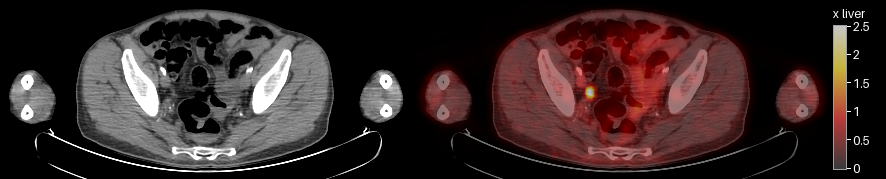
PET/CT with FDG, axial slice; left: CT; right: fused PET/CT.
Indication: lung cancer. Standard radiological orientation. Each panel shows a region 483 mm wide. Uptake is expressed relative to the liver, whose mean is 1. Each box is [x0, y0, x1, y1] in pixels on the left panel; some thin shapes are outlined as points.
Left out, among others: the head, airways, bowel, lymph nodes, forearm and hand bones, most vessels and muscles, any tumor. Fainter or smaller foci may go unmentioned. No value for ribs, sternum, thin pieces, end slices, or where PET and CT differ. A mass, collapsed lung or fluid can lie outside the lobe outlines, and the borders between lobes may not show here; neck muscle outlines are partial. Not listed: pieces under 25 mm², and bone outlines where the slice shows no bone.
The slice passes through the pelvis.
The left external iliac artery is at [246, 67, 252, 74]. Right external iliac artery at [160, 68, 165, 74]. The left external iliac vein is at [240, 74, 249, 88]. The right iliac vein is at [160, 76, 169, 87]. Left gluteus maximus outline 315,108 319,108 319,112 308,132 250,154 241,154 248,142 265,127: mean uptake 0.3 times the liver's. Right gluteus maximus, outline 88,101 144,129 164,143 170,155 160,156 100,130 91,118, mean uptake 0.3 times the liver's. Left gluteus medius outline 308,48 318,52 324,65 325,89 321,105 287,118 269,121 270,116 291,100 304,85 308,76 304,50: mean uptake 0.3 times the liver's. Right gluteus medius, [83, 47, 123, 111] and [128, 113, 142, 123], mean uptake 0.4 times the liver's. The left gluteus minimus is at outline 301,49 303,77 291,96 282,104 276,105 292,75 294,54, mean uptake 0.3 times the liver's. Right gluteus minimus outline 109,46 117,51 120,77 138,108 123,100 109,80 105,69: mean uptake 0.3 times the liver's. The left iliopsoas is at outline 281,38 287,40 289,46 259,79 253,80 251,76 258,61, mean uptake 0.3 times the liver's. Right iliopsoas outline 125,38 134,42 154,66 156,81 146,76 132,53 123,45: mean uptake 0.4 times the liver's. The left ilium is at [252, 50, 290, 112], mean uptake 0.4 times the liver's. Right ilium [122, 50, 157, 115]: mean uptake 0.5 times the liver's. The sacrum is at [173, 147, 234, 159].
There is increased uptake outside the named organs at [170, 88, 176, 96] (peak over 2.5 x liver, where the scale ends).